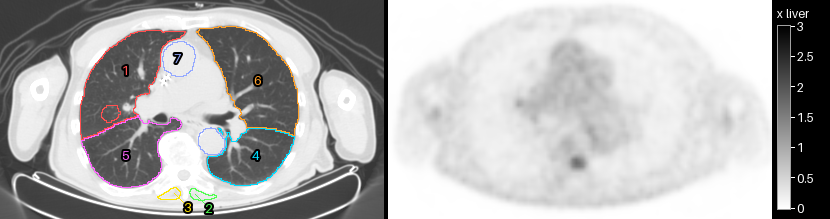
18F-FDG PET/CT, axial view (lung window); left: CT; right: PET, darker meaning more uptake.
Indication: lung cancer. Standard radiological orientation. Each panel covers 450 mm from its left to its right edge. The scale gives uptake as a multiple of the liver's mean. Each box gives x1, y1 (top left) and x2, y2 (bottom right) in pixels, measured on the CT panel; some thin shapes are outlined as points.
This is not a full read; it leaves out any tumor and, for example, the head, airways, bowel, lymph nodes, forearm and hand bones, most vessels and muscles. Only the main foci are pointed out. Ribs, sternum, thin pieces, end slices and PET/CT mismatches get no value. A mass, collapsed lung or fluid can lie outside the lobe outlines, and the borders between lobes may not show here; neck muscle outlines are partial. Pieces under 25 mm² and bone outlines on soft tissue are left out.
Thoracic level.
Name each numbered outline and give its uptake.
1: right upper lobe, mean uptake 0.2 times the liver's
2: left deep back muscles
3: right deep back muscles
4: left lower lobe, mean uptake 0.2 times the liver's
5: right lower lobe, mean uptake 0.3 times the liver's
6: left upper lobe, mean uptake 0.2 times the liver's
7: aorta, mean uptake 0.8 times the liver's
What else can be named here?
Right middle lobe: x1=102 y1=106 x2=119 y2=121
Pulmonary artery: x1=150 y1=60 x2=220 y2=110 and x1=234 y1=122 x2=244 y2=134; mean uptake 0.8 times the liver's
Left humerus: x1=338 y1=89 x2=354 y2=109; mean uptake 0.2 times the liver's
Right humerus: x1=31 y1=78 x2=48 y2=100; mean uptake 0.2 times the liver's
Sternum: x1=179 y1=17 x2=208 y2=28
Vertebrae (parts of two levels): x1=156 y1=134 x2=212 y2=193 and x1=183 y1=188 x2=187 y2=198
Right ribs: x1=131 y1=23 x2=147 y2=30 and x1=89 y1=50 x2=104 y2=67 and x1=74 y1=91 x2=81 y2=104 and x1=72 y1=120 x2=79 y2=134 and x1=78 y1=149 x2=88 y2=167 and outline 166,167 167,177 154,186 150,193 114,195 101,186 104,183 124,190 144,187 156,180
Left ribs: x1=242 y1=23 x2=269 y2=39 and x1=286 y1=59 x2=297 y2=74 and x1=298 y1=94 x2=304 y2=106 and x1=296 y1=123 x2=303 y2=137 and x1=283 y1=153 x2=294 y2=167 and outline 200,165 207,174 224,184 239,187 252,187 266,182 270,184 261,191 250,194 219,191 196,172